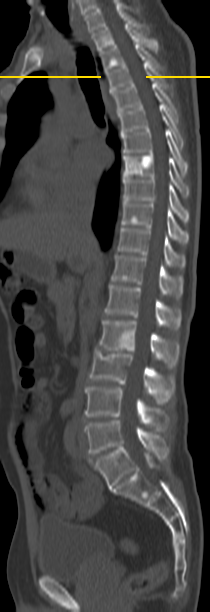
The yellow line on this side view shows where the following axial slice lies.
The slice is at T4.
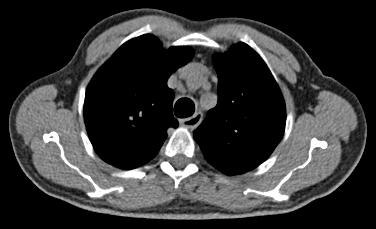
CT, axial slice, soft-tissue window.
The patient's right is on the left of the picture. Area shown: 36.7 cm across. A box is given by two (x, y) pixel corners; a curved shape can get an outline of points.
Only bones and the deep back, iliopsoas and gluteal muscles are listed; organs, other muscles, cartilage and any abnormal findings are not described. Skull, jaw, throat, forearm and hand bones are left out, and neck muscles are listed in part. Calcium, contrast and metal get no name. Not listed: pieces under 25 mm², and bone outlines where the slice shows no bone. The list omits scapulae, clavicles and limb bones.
T4 vertebra at (165, 128)-(193, 156) and (161, 165)-(196, 185). Part of T5 at (162, 162)-(170, 167). Left 2nd rib at (241, 35)-(277, 80). Left 3rd rib at (284, 115)-(291, 139). Left 4th rib at (255, 158)-(274, 174). Right 2nd rib: (118, 26)-(149, 45). Right 3rd rib at (79, 89)-(85, 113). The right 4th rib is at (82, 134)-(92, 156). Right 5th rib at (123, 169)-(144, 177). Sternum: (175, 33)-(216, 46). The left deep back muscles are at (183, 175)-(212, 196). Right deep back muscles: (144, 174)-(172, 197).